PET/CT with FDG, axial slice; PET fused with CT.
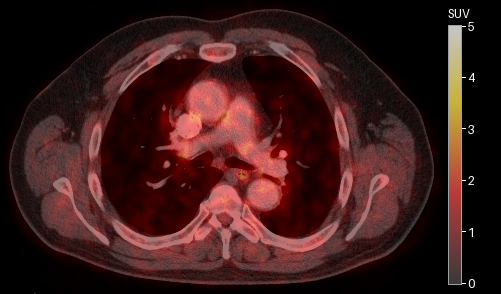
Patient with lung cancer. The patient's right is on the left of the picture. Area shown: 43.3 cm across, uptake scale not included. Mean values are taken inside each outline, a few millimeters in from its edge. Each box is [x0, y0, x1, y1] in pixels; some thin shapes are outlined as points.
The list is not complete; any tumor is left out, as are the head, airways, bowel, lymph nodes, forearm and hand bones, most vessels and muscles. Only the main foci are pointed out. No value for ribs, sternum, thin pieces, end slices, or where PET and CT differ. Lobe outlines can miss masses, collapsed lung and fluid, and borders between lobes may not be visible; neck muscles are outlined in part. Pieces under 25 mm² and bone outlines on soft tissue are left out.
The slice passes through the chest.
Structures:
- Left lower lobe: [260, 180, 330, 236]; SUVmean 0.7
- Right lower lobe: outline 205,169 220,174 184,227 171,233 149,234 129,224 148,214 165,198 190,189 201,179; SUVmean 0.7
- Left upper lobe: [243, 57, 339, 200]; SUVmean 0.6
- Right upper lobe: [101, 60, 205, 222]; SUVmean 0.5
- Aorta: [188, 81, 225, 119] and [246, 178, 277, 208]; SUVmean 1.5
- Pulmonary artery: outline 235,97 247,100 251,131 271,157 284,163 284,174 277,176 258,170 241,156 231,140 199,150 185,150 186,146 220,124; SUVmean 1.5
- Left deep back muscles: [231, 235, 267, 261]; SUVmean 0.9
- Right deep back muscles: [186, 234, 220, 261]; SUVmean 0.7
- Left scapula: outline 379,174 386,175 388,181 372,196 366,217 355,233 348,238 366,209 371,181; SUVmean 1.1
- Right scapula: outline 62,177 70,184 77,210 105,237 107,242 102,241 88,228 76,213 70,198 56,189 53,184; SUVmean 0.8
- Sternum: [199, 43, 236, 61]
- Vertebrae (parts of two levels): [206, 185, 240, 211] and [229, 211, 257, 242] and [209, 215, 220, 225] and [195, 226, 210, 239] and [218, 229, 230, 257]
- Right ribs: [120, 57, 152, 91] and [89, 126, 100, 159] and [89, 174, 102, 208] and outline 203,203 209,213 188,242 144,248 128,241 115,228 117,222 144,237 164,237 188,225 198,215
- Left ribs: outline 286,48 301,61 304,61 316,75 321,83 319,87 305,71 285,57 and [335, 109, 348, 148] and [338, 171, 351, 207] and outline 245,206 278,237 300,240 334,223 336,228 316,247 289,250 263,241 243,218